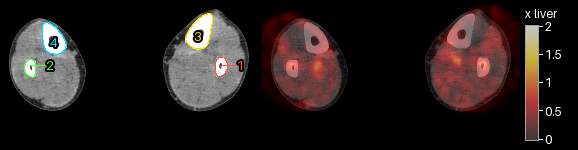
18F-FDG PET/CT, axial slice; CT on the left, PET fused with CT on the right.
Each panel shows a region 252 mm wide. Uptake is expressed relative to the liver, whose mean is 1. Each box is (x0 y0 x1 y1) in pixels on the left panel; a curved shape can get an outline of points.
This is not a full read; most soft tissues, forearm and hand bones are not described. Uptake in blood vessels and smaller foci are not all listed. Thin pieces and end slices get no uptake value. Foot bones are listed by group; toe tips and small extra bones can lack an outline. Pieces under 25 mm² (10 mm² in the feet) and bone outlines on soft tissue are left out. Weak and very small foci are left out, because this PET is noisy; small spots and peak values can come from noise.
The slice passes through the lower legs.
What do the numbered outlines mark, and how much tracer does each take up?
1: left fibula
2: right fibula
3: left tibia, mean uptake 0.3 times the liver's
4: right tibia, mean uptake 0.3 times the liver's